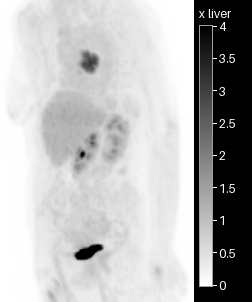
MIP of an FDG PET scan, left anterior oblique view, rotated 60°, shoulders to thighs, in inverted gray scale.
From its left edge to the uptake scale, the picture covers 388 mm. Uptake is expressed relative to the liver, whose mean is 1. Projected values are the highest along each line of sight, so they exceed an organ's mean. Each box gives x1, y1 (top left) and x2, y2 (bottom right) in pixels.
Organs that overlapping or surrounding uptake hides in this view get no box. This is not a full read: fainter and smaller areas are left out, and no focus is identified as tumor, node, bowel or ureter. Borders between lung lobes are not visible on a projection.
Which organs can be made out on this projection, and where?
[{"structure": "liver", "location": "x1=39 y1=89 x2=110 y2=167", "uptake": "projected value about 1.1 x the liver's mean"}, {"structure": "left kidney", "location": "x1=98 y1=114 x2=131 y2=167", "uptake": "peak uptake 1.8 times the liver's mean"}, {"structure": "right kidney", "location": "x1=71 y1=126 x2=103 y2=177", "uptake": "peak above 4 times the liver's mean, the top of the scale"}, {"structure": "urinary bladder", "location": "x1=69 y1=244 x2=104 y2=260", "uptake": "peak above 4 times the liver's mean, the top of the scale"}]
There is a focus of increased uptake in the right lung field, in or next to the right lower lobe (peak uptake 3.1 times the liver's mean), at x1=78 y1=49 x2=100 y2=75.